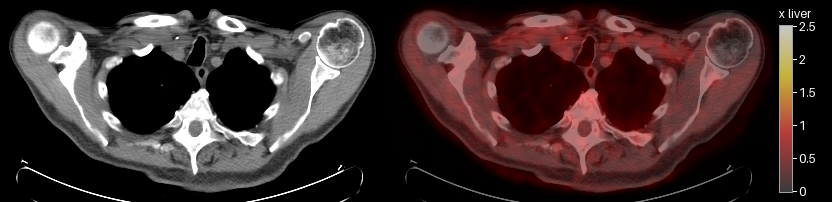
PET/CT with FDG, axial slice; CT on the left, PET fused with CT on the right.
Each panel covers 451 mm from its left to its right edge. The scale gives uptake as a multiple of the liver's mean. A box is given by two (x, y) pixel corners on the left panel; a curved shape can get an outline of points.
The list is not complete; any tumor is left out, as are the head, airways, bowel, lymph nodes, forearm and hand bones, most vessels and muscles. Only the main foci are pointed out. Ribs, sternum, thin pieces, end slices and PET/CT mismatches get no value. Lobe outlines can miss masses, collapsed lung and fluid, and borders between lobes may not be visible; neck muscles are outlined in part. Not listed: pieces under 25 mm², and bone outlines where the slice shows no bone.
Chest.
Structures:
- Left upper lobe: (207, 49)-(274, 130); mean uptake 0.3 times the liver's
- Right upper lobe: (107, 50)-(198, 132); mean uptake 0.2 times the liver's
- Left deep back muscles: (199, 143)-(228, 164); mean uptake 0.4 times the liver's
- Right deep back muscles: (159, 140)-(188, 164); mean uptake 0.4 times the liver's
- Left clavicle: (219, 17)-(245, 31); mean uptake 0.4 times the liver's
- Right clavicle: (134, 16)-(173, 26)
- Left humerus: (316, 18)-(363, 68); mean uptake 0.2 times the liver's
- Right humerus: (29, 22)-(58, 53); mean uptake 0.1 times the liver's
- Left scapula: outline (316, 56) (338, 73) (323, 80) (311, 98) (302, 124) (279, 147) (271, 150) (270, 147) (277, 138) (290, 130) (307, 108) (310, 75) and (299, 32)-(310, 42); mean uptake 0.4 times the liver's
- Right scapula: outline (78, 34) (85, 42) (86, 56) (77, 71) (74, 92) (85, 117) (106, 138) (105, 144) (89, 130) (78, 106) (61, 82) (58, 73) (64, 65) (50, 60) (51, 54) (60, 45) (70, 45); mean uptake 0.4 times the liver's
- Vertebrae (parts of two levels): (181, 92)-(211, 118) and outline (184, 119) (190, 119) (187, 125) (190, 136) (197, 137) (205, 122) (224, 139) (208, 142) (196, 152) (195, 172) (187, 147) (174, 137); mean uptake 0.7 times the liver's
- Right ribs: (134, 45)-(151, 56) and (107, 58)-(121, 68) and (99, 83)-(106, 98) and (104, 112)-(120, 131) and (166, 112)-(181, 126)
- Left ribs: (247, 48)-(262, 63) and (271, 74)-(281, 84) and (264, 105)-(277, 119) and outline (212, 116) (215, 122) (223, 128) (261, 137) (253, 145) (246, 144) (236, 137) (228, 136) (215, 129) (211, 122)